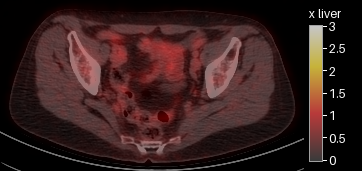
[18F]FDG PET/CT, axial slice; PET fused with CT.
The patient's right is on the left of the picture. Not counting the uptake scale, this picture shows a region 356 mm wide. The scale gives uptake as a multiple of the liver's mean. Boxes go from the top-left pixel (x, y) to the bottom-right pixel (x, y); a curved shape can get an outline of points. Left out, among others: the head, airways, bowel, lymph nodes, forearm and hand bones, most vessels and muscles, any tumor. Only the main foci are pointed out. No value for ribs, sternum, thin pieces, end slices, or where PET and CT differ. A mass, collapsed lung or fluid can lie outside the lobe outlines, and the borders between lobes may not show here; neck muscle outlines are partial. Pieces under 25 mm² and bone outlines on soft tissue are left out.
Pelvis.
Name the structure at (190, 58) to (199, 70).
Left external iliac vein.
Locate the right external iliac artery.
At (112, 46) to (117, 52).
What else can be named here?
Right gluteus minimus: (54, 30) to (76, 82); mean uptake 0.3 times the liver's
Left iliopsoas: outline (235, 27) (242, 27) (245, 32) (231, 38) (224, 50) (213, 60) (203, 63) (199, 56) (201, 50); mean uptake 0.2 times the liver's
Left gluteus maximus: outline (267, 92) (267, 108) (258, 118) (226, 127) (195, 143) (186, 142) (187, 135) (212, 116); mean uptake 0.2 times the liver's
Right gluteus maximus: outline (39, 79) (60, 95) (103, 120) (113, 130) (119, 143) (113, 144) (48, 109) (39, 95); mean uptake 0.2 times the liver's
Right ilium: (67, 31) to (99, 94); mean uptake 0.5 times the liver's
Right gluteus medius: outline (46, 32) (52, 35) (53, 60) (68, 84) (78, 93) (79, 99) (54, 89) (39, 78) (37, 50) (40, 39); mean uptake 0.3 times the liver's
Left ilium: (206, 38) to (240, 97); mean uptake 0.4 times the liver's
Sacrum: (136, 141) to (164, 152) and (121, 136) to (132, 143) and (168, 137) to (179, 142)
Right external iliac vein: (109, 53) to (119, 63)
Right iliopsoas: outline (68, 20) (74, 20) (85, 35) (107, 47) (106, 57) (102, 61) (95, 60) (84, 48) (76, 33) (68, 26); mean uptake 0.4 times the liver's
Left gluteus minimus: outline (248, 42) (256, 44) (250, 67) (240, 82) (232, 90) (227, 91) (240, 66) (244, 47); mean uptake 0.2 times the liver's
Left gluteus medius: (224, 44) to (270, 104); mean uptake 0.3 times the liver's
Left external iliac artery: (192, 50) to (198, 57)